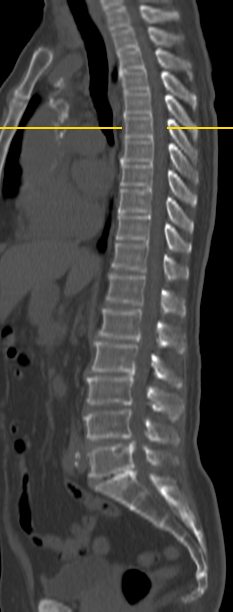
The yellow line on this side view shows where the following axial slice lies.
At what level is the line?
The line runs through the body of T6.
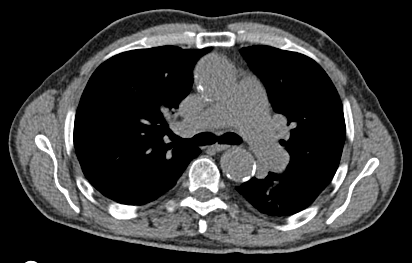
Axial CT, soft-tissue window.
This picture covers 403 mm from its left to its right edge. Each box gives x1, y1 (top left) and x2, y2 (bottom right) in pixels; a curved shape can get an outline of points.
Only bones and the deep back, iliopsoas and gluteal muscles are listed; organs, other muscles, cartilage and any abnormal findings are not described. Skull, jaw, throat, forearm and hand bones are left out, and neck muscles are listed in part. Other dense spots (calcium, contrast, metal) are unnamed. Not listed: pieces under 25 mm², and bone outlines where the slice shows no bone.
Part of T5 at x1=198 y1=219 x2=205 y2=232. The T6 vertebra is at x1=189 y1=159 x2=219 y2=192 and x1=180 y1=198 x2=237 y2=215 and x1=166 y1=201 x2=174 y2=211. Left 3rd rib: x1=282 y1=39 x2=316 y2=60. Left 4th rib: x1=343 y1=102 x2=353 y2=140. The left 5th rib is at x1=332 y1=167 x2=345 y2=194. Left 6th rib: x1=277 y1=209 x2=314 y2=229. Right 3rd rib: x1=105 y1=38 x2=147 y2=58. Right 4th rib: x1=65 y1=112 x2=73 y2=154. Right 5th rib: x1=77 y1=179 x2=94 y2=201. The right 6th rib is at x1=111 y1=204 x2=136 y2=218. Sternum at x1=196 y1=32 x2=234 y2=47. Left scapula at outline 372,158 378,161 376,167 356,182 344,210 332,221 327,222 345,202 351,184. The right scapula is at outline 38,135 43,135 49,141 56,160 58,183 67,192 77,211 56,185 54,162 51,156 36,144 35,138. The left deep back muscles are at x1=208 y1=213 x2=248 y2=237. The right deep back muscles are at x1=155 y1=209 x2=196 y2=232.